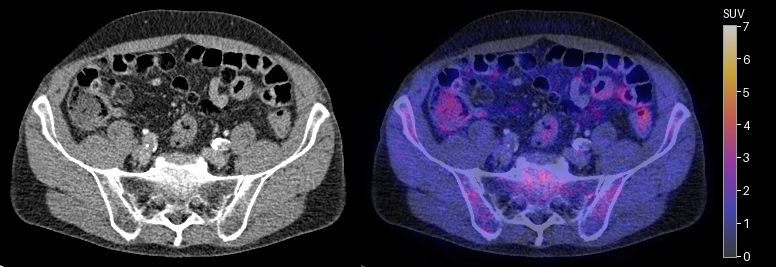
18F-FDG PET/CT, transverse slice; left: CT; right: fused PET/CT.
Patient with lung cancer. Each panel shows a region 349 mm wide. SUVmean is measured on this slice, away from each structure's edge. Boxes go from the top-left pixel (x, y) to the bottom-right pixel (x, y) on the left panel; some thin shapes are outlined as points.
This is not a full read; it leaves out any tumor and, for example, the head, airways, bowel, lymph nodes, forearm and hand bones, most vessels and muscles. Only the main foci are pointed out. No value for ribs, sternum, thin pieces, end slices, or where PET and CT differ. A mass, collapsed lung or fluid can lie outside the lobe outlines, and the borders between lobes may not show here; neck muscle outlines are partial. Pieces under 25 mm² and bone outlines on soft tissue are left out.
Pelvic level.
[{"structure": "left iliac artery", "location": "(212, 139) to (229, 149)"}, {"structure": "left iliac vein", "location": "(203, 148) to (228, 165)", "uptake": "SUVmean about 1.3"}, {"structure": "right iliac vein", "location": "(132, 146) to (149, 161)"}, {"structure": "left deep back muscles", "location": "(186, 227) to (214, 244)", "uptake": "SUVmean about 0.8"}, {"structure": "right deep back muscles", "location": "(143, 225) to (171, 244)", "uptake": "SUVmean about 0.9"}, {"structure": "left gluteus maximus", "location": "(244, 199) to (303, 239)", "uptake": "SUVmean about 1.0"}, {"structure": "right gluteus maximus", "location": "(44, 191) to (112, 238)", "uptake": "SUVmean about 1.0"}, {"structure": "left gluteus medius", "location": "outline (324, 130) (329, 131) (332, 144) (322, 178) (314, 186) (281, 199) (265, 212) (253, 213) (256, 200) (267, 182) (308, 156)", "uptake": "SUVmean about 1.2"}, {"structure": "right gluteus medius", "location": "outline (29, 130) (34, 130) (59, 159) (94, 185) (102, 200) (100, 206) (90, 206) (72, 193) (50, 186) (36, 176) (27, 155) (26, 134)", "uptake": "SUVmean about 1.3"}, {"structure": "left iliopsoas", "location": "(230, 113) to (306, 172)", "uptake": "SUVmean about 1.2"}, {"structure": "right iliopsoas", "location": "(55, 116) to (134, 167)", "uptake": "SUVmean about 1.2"}, {"structure": "left ilium", "location": "outline (317, 102) (323, 105) (328, 115) (317, 128) (311, 147) (263, 180) (242, 232) (232, 239) (221, 238) (216, 223) (240, 190) (243, 177) (268, 170) (300, 147) (310, 111)", "uptake": "SUVmean about 1.8"}, {"structure": "right ilium", "location": "outline (43, 94) (51, 106) (58, 141) (70, 153) (101, 170) (115, 168) (115, 182) (137, 217) (132, 222) (134, 229) (139, 230) (134, 238) (127, 239) (112, 226) (106, 202) (92, 173) (67, 158) (44, 135) (43, 123) (33, 109) (33, 102)", "uptake": "SUVmean about 1.9"}, {"structure": "sacrum", "location": "(115, 157) to (242, 242)", "uptake": "SUVmean about 1.8"}]